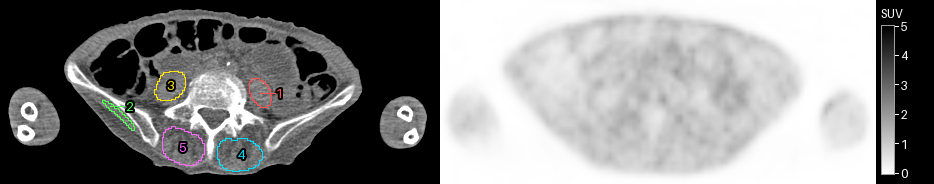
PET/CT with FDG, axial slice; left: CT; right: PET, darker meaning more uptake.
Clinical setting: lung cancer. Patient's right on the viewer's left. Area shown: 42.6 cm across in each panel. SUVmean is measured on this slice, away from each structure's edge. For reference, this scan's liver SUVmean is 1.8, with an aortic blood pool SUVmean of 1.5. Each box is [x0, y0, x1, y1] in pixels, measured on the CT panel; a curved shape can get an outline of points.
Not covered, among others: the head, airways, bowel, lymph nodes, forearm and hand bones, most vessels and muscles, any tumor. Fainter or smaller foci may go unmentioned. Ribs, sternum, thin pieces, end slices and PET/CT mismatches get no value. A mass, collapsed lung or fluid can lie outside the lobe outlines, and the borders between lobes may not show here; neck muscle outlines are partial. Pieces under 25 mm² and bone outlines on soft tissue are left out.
Level of the iliac crests.
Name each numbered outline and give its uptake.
1: left psoas muscle, mean SUV 0.7
2: right gluteus medius
3: right psoas muscle, mean SUV 0.9
4: left paraspinal muscles, mean SUV 1.0
5: right paraspinal muscles, mean SUV 1.1
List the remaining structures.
Left iliac vein: [214, 66, 224, 70]
Left iliac bone: outline 351,84 352,96 344,103 292,128 273,150 266,148 266,138 277,124 321,108; mean SUV 1.1
Right iliac bone: outline 69,63 73,63 106,94 144,111 158,134 156,144 151,145 143,139 134,121 110,99 81,83 71,82 66,70; mean SUV 1.1
Vertebrae (parts of two levels): outline 202,75 230,81 244,100 242,107 262,120 245,123 239,130 233,123 226,123 211,138 210,156 209,137 201,123 174,119 165,114 166,109 188,97 191,83 and [191, 121, 196, 128] and [225, 124, 235, 136]; mean SUV 1.3